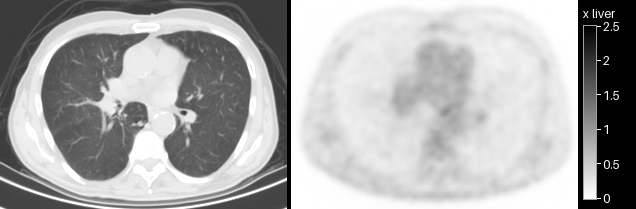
FDG PET/CT, axial slice (lung window); CT on the left, PET in inverted gray scale on the right.
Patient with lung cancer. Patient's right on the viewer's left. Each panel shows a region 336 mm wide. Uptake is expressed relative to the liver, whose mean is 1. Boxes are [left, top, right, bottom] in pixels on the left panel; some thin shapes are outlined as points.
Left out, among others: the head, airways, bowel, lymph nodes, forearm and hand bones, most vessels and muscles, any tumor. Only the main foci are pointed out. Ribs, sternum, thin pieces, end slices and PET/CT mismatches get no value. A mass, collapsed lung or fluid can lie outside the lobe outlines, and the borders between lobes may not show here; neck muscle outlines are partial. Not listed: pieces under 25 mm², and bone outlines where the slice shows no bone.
The slice passes through the chest.
| Structure | Location | Uptake |
|---|---|---|
| left lower lobe | [164, 111, 245, 176] | mean uptake 0.2 times the liver's |
| right lower lobe | [52, 102, 147, 180] | mean uptake 0.3 times the liver's |
| right middle lobe | [53, 75, 111, 121] | mean uptake 0.3 times the liver's |
| left upper lobe | [158, 31, 250, 119] | mean uptake 0.2 times the liver's |
| right upper lobe | outline 90,33 148,35 125,50 119,76 100,74 59,86 53,93 52,114 54,118 70,122 50,132 41,103 45,70 59,47 73,38 | mean uptake 0.2 times the liver's |
| aorta | [125, 46, 154, 73] and [152, 113, 175, 135] | mean uptake 0.8 times the liver's |
| pulmonary artery | [156, 48, 177, 75] and [189, 114, 194, 120] | mean uptake 0.7 times the liver's |
| left deep back muscles | [155, 174, 180, 189] | mean uptake 0.4 times the liver's |
| right deep back muscles | [120, 175, 145, 191] | mean uptake 0.3 times the liver's |
| left scapula | [238, 137, 260, 164] | - |
| right scapula | [26, 123, 53, 161] | - |
| sternum | [133, 23, 159, 31] | - |
| vertebrae (parts of two levels) | [132, 132, 162, 158] and [154, 164, 162, 169] and [135, 166, 143, 169] and [133, 167, 164, 184] | - |
| right ribs | [40, 45, 59, 73] and [36, 95, 41, 116] and [44, 129, 53, 149] and [63, 163, 84, 183] | - |
| left ribs | [213, 31, 238, 45] and [248, 59, 254, 78] and [250, 97, 255, 114] and [233, 132, 246, 158] and [163, 155, 168, 167] and [172, 170, 206, 182] | - |